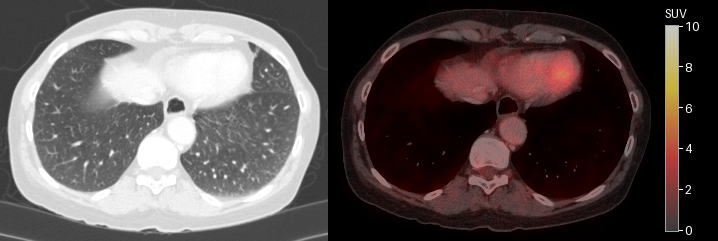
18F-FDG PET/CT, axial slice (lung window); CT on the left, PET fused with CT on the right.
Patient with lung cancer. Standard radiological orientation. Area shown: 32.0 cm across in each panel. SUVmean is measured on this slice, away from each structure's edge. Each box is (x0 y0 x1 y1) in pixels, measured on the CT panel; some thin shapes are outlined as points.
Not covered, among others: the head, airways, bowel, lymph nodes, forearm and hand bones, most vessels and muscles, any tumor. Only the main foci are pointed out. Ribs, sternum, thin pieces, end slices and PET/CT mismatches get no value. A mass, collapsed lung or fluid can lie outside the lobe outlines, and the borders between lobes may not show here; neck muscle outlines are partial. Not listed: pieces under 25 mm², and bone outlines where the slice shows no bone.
Level of the lung bases and upper abdomen.
Outlined structures:
- Liver: (104 64 162 97); SUVmean 1.9
- Left lower lobe: (180 89 299 197); SUVmean 0.4
- Right lower lobe: (32 54 163 191); SUVmean 0.5
- Right middle lobe: (66 40 132 59)
- Left upper lobe: (249 43 293 90); SUVmean 0.3
- Myocardium: (207 51 248 97); peak SUV 4.4 in this picture
- Left ventricle: (229 60 239 71)
- Right ventricle: (177 51 223 91); SUVmean 2.2
- Aorta: (167 117 194 143); SUVmean 1.4
- Inferior vena cava: (130 91 156 103)
- Left deep back muscles: (161 186 209 214); SUVmean 0.9
- Right deep back muscles: (103 183 151 211); SUVmean 0.9
- Vertebra: (138 140 176 167) and (137 175 174 193)
- Right ribs: (50 43 66 60) and (30 81 39 99) and (26 120 31 139) and (40 168 57 187) and (92 191 108 199)
- Left ribs: (270 51 288 67) and (297 91 305 110) and (294 135 300 154) and (244 185 273 200) and (203 194 220 205)